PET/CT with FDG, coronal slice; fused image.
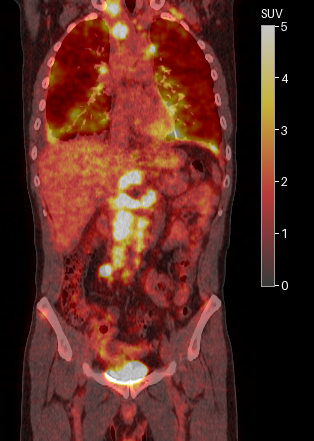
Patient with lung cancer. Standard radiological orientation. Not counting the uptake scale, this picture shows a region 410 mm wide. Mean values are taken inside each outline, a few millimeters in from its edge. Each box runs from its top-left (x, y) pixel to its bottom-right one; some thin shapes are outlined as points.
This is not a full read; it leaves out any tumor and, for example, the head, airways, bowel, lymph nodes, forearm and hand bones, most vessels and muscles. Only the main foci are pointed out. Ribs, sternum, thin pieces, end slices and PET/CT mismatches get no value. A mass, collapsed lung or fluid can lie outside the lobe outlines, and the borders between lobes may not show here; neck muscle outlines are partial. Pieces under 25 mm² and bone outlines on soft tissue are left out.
The plane lies in the middle of the trunk.
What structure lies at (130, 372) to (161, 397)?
Left pubic bone, SUVmean 2.1.
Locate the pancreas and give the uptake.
At (162, 173) to (188, 194); SUVmean 1.5.
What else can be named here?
Left hip bone: (169, 362) to (174, 372)
Inferior vena cava: (108, 173) to (130, 260) and (109, 122) to (127, 153); SUVmean 1.6 outside the foci
Left gluteus minimus: (201, 319) to (214, 363); SUVmean 0.6
Pulmonary artery: (125, 62) to (150, 80); SUVmean 1.6
Left external iliac or femoral vein: (160, 343) to (168, 361)
Myocardium: outline (154, 99) (163, 101) (169, 107) (173, 118) (173, 125) (163, 138) (147, 138) (137, 130) (137, 124) (151, 133) (157, 133) (164, 127) (164, 114) (153, 102); SUVmean 2.6
Right ribs: (84, 13) to (96, 20) and (67, 24) to (74, 31) and (54, 41) to (59, 50) and (48, 58) to (53, 67) and (42, 77) to (47, 87) and (39, 99) to (44, 110) and (34, 118) to (39, 128) and (31, 146) to (35, 157) and (34, 175) to (38, 185) and (43, 210) to (45, 215)
Left gluteus medius: (208, 317) to (223, 361); SUVmean 0.7
Right iliopsoas: (59, 317) to (89, 367) and (54, 379) to (75, 399); SUVmean 0.8
Left ventricle: (139, 103) to (164, 132); SUVmean 2.1
Right common iliac artery: (123, 266) to (132, 275)
Spleen: (212, 161) to (220, 183)
Left atrium: (123, 92) to (151, 121); SUVmean 1.7
Right gluteus medius: (29, 330) to (41, 361); SUVmean 0.6
Portal and splenic vein: (158, 186) to (164, 190)
Left external iliac artery: (161, 332) to (166, 344)
Aorta: (122, 36) to (146, 67) and (130, 216) to (141, 264); SUVmean 1.6 away from the foci
Right atrium: (112, 103) to (129, 128); SUVmean 1.6
Right external iliac vein: (90, 340) to (97, 357)
Left iliopsoas: outline (202, 306) (204, 306) (202, 308) (202, 316) (191, 332) (181, 357) (187, 366) (188, 372) (191, 375) (198, 375) (201, 379) (199, 393) (194, 397) (189, 397) (183, 386) (178, 367) (179, 362) (170, 357) (167, 352) (167, 340) (170, 335) (170, 328) (177, 330) (183, 327); SUVmean 0.8
Left ribs: (161, 13) to (174, 20) and (181, 21) to (188, 29) and (197, 39) to (204, 48) and (205, 54) to (211, 61) and (211, 69) to (216, 80) and (215, 94) to (220, 104) and (221, 116) to (225, 128) and (226, 146) to (230, 159) and (223, 175) to (228, 185) and (219, 210) to (221, 213)
Right iliac artery: (90, 330) to (96, 342)
Left thyroid lobe: (135, 0) to (142, 10)
Right kidney: (92, 238) to (99, 245)
Urinary bladder: (110, 360) to (147, 380); peak above SUV 5, the top of the scale
Left clavicle: (150, 0) to (163, 8); SUVmean 1.3
Right pubic bone: (95, 373) to (128, 397); SUVmean 2.5
Stomach: (148, 148) to (185, 168); SUVmean 2.2
Right hip bone: (83, 364) to (89, 374)
Liver: (39, 139) to (135, 254) and (149, 148) to (165, 151); SUVmean 2.1 outside the focus
Right upper lobe: (55, 24) to (108, 87); SUVmean 1.6
Right gluteus minimus: (41, 315) to (54, 356); SUVmean 0.6
Right clavicle: (92, 0) to (105, 10); SUVmean 1.1
Left ilium: outline (211, 295) (218, 298) (220, 305) (210, 313) (199, 336) (198, 354) (190, 359) (188, 356) (189, 345); SUVmean 0.9
Right ilium: outline (43, 297) (47, 300) (56, 322) (63, 332) (70, 349) (69, 359) (60, 356) (57, 350) (57, 334) (45, 315) (36, 307); SUVmean 1.0
Increased uptake at the edge of the inferior vena cava covers (113, 191) to (154, 239) (peak above SUV 5, the top of the scale). Focal uptake at the edge of the liver, at (119, 171) to (140, 189): peak above SUV 5, the top of the scale. Focal uptake in the lower neck or upper chest, right of the midline, at (101, 21) to (127, 38): peak above SUV 5, the top of the scale. A focus of increased uptake lies in the lower neck, right of the midline, next to the right clavicle, at (104, 0) to (119, 16); peak above SUV 5, the top of the scale. Focal uptake in the chest, left of the midline, next to the aorta, at (144, 43) to (157, 59): peak above SUV 5, the top of the scale. A focus of increased uptake lies at the edge of the aorta, at (137, 218) to (145, 228); peak above SUV 5, the top of the scale.
There is increased uptake at (100, 265) to (110, 275) and (210, 144) to (215, 149) (brightest of these: peak above SUV 5, the top of the scale).